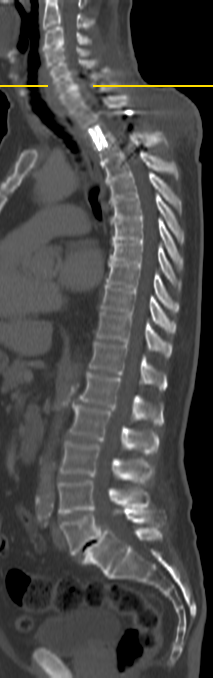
The yellow line on this side view shows where the following axial slice lies.
The line crosses the C6 vertebral body.
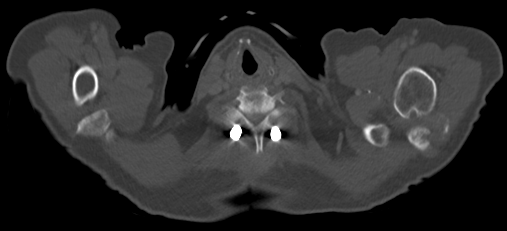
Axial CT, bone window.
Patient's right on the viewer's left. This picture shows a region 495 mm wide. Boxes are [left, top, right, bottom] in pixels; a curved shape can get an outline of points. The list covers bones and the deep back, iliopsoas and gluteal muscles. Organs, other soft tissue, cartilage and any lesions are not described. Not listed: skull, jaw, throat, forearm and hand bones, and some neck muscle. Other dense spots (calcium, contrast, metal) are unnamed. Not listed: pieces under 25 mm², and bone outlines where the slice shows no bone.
| Structure | Location |
|---|---|
| C6 | [232, 86, 283, 112] |
| part of C7 | outline 272,105 294,112 287,110 272,117 272,127 262,131 262,150 256,152 252,128 241,124 238,119 230,118 240,126 233,127 231,122 226,121 226,116 230,110 237,111 253,126 257,126 272,112 269,110 |
| left clavicle | [362, 124, 389, 145] |
| right clavicle | [106, 130, 113, 139] |
| left humerus | [393, 66, 436, 121] |
| right humerus | [72, 64, 98, 106] |
| left scapula | [400, 120, 428, 151] and [431, 113, 442, 122] |
| right scapula | [76, 110, 108, 135] |
| left paraspinal muscles (part) | [266, 143, 292, 162] |
| right paraspinal muscles (part) | [215, 143, 248, 167] |